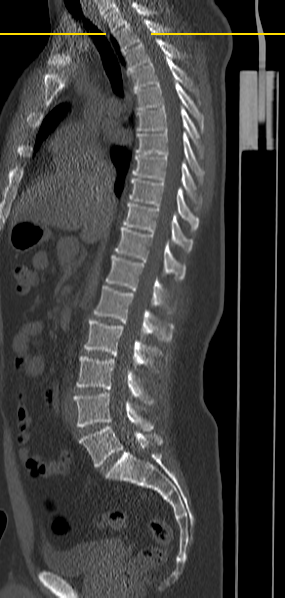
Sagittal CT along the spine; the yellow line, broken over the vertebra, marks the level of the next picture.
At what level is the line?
The line runs through the body of T2.
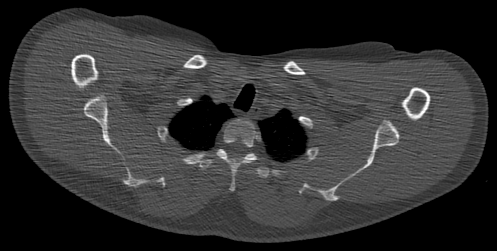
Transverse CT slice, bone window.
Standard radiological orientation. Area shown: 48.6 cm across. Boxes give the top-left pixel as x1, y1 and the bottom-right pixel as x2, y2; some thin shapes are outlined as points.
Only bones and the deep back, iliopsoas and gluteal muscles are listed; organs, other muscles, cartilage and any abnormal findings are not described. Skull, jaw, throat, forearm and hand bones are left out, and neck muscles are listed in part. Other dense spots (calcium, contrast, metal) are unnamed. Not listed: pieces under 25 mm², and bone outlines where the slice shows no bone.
The T2 vertebra is at x1=223 y1=120 x2=254 y2=146 and x1=217 y1=153 x2=256 y2=191. Part of T3 at x1=257 y1=167 x2=268 y2=177 and x1=200 y1=160 x2=211 y2=168 and x1=217 y1=149 x2=225 y2=156 and x1=246 y1=153 x2=253 y2=157. Left 1st rib at x1=298 y1=117 x2=311 y2=128. Left 2nd rib: x1=308 y1=147 x2=317 y2=160. Left 3rd rib at x1=270 y1=170 x2=280 y2=174. Right 1st rib: x1=177 y1=98 x2=191 y2=105. Right 2nd rib at x1=157 y1=126 x2=166 y2=142. The right 3rd rib is at x1=183 y1=154 x2=205 y2=164. Left clavicle at x1=283 y1=61 x2=304 y2=75. Right clavicle at x1=183 y1=55 x2=207 y2=69. The left humerus is at x1=401 y1=87 x2=430 y2=121. Right humerus: x1=70 y1=53 x2=98 y2=90. Left scapula: outline 383,120 396,128 399,134 397,143 380,147 370,165 341,185 336,199 327,200 314,190 338,183 366,161 375,131 and x1=300 y1=182 x2=311 y2=192. Right scapula at outline 100,94 106,98 112,143 130,170 149,180 145,183 135,187 123,181 126,170 120,156 103,140 100,125 85,115 83,107 87,100 and x1=156 y1=176 x2=164 y2=184. Left deep back muscles at x1=238 y1=167 x2=267 y2=194. The right deep back muscles are at x1=198 y1=161 x2=228 y2=191.